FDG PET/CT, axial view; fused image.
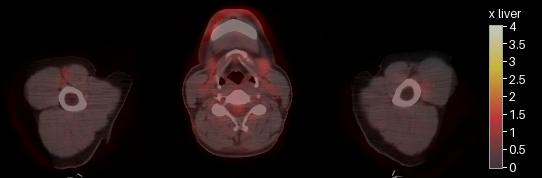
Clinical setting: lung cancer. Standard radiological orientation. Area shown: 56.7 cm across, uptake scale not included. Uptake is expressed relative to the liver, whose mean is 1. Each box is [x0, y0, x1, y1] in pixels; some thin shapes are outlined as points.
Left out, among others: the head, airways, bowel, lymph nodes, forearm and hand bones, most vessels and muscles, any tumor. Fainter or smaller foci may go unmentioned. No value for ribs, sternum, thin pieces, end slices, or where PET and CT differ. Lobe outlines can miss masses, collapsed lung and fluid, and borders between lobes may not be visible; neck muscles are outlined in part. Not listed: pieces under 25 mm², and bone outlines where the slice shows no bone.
Level of the middle cervical spine.
| Structure | Location | Uptake |
|---|---|---|
| left humerus | [393, 79, 420, 106] | mean uptake 0.3 times the liver's |
| right humerus | [59, 86, 85, 110] | mean uptake 0.3 times the liver's |
| cervical vertebrae (parts of two levels) | [214, 90, 259, 105] and [214, 105, 222, 108] and [252, 105, 262, 110] and [212, 107, 246, 130] and [251, 108, 264, 114] | - |